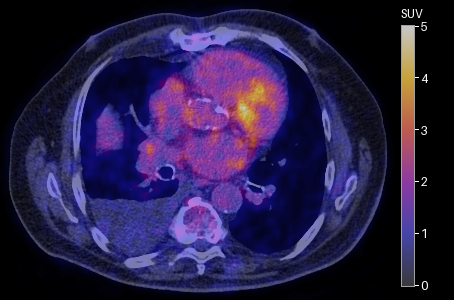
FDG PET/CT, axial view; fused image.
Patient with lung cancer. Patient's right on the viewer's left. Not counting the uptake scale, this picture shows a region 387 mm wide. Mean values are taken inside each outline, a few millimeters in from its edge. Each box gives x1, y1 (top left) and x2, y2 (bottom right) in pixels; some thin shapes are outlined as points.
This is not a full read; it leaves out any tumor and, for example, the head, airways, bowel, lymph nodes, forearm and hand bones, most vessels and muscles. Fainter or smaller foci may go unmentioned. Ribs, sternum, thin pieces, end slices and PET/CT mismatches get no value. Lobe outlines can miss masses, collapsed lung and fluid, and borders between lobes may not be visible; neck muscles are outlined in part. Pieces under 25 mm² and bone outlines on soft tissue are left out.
Chest.
| Structure | Location | Uptake |
|---|---|---|
| left lower lobe | x1=230 y1=180 x2=322 y2=253 and x1=250 y1=177 x2=267 y2=184 | SUVmean 0.5 |
| right lower lobe | x1=88 y1=186 x2=101 y2=195 and x1=99 y1=189 x2=111 y2=194 | - |
| right middle lobe | x1=87 y1=155 x2=144 y2=195 and x1=151 y1=181 x2=175 y2=195 and x1=133 y1=188 x2=147 y2=191 | SUVmean 0.8 |
| left upper lobe | x1=249 y1=52 x2=326 y2=185 | SUVmean 0.5 |
| right upper lobe | x1=81 y1=58 x2=176 y2=172 | SUVmean 0.7 |
| myocardium | x1=230 y1=77 x2=286 y2=140 | SUVmean 3.0 |
| left atrium | x1=187 y1=133 x2=245 y2=172 | SUVmean 1.9 |
| right atrium | x1=152 y1=81 x2=185 y2=122 | SUVmean 2.0 |
| left ventricle | x1=259 y1=106 x2=266 y2=116 | - |
| right ventricle | x1=187 y1=52 x2=269 y2=103 | SUVmean 2.0 |
| aorta | x1=212 y1=183 x2=242 y2=213 and x1=184 y1=100 x2=215 y2=128 | SUVmean 1.8 |
| pulmonary artery | x1=152 y1=153 x2=169 y2=165 | - |
| left deep back muscles | x1=209 y1=260 x2=249 y2=276 | SUVmean 0.7 |
| right deep back muscles | x1=155 y1=260 x2=194 y2=276 | SUVmean 0.6 |
| left scapula | x1=336 y1=176 x2=356 y2=209 | - |
| right scapula | outline 49,174 53,175 61,200 76,218 76,221 69,218 60,201 48,191 47,179 | - |
| sternum | x1=179 y1=29 x2=218 y2=50 | - |
| vertebrae (parts of two levels) | x1=176 y1=198 x2=221 y2=244 and x1=168 y1=248 x2=224 y2=264 and x1=197 y1=265 x2=203 y2=273 | SUVmean 1.5 |
| right ribs | outline 102,64 89,81 81,107 75,157 73,124 76,107 82,87 and x1=73 y1=177 x2=85 y2=213 and x1=92 y1=229 x2=108 y2=251 and x1=126 y1=253 x2=157 y2=266 | - |
| left ribs | outline 266,35 278,40 305,66 308,72 304,71 291,57 286,56 266,42 263,39 and x1=323 y1=110 x2=329 y2=140 and x1=324 y1=161 x2=334 y2=189 and outline 321,215 323,215 322,222 311,240 299,253 281,259 292,253 298,241 | - |
Focal uptake in the chest, right of the midline, at x1=148 y1=145 x2=151 y2=153: peak SUV 3.2 in this picture.